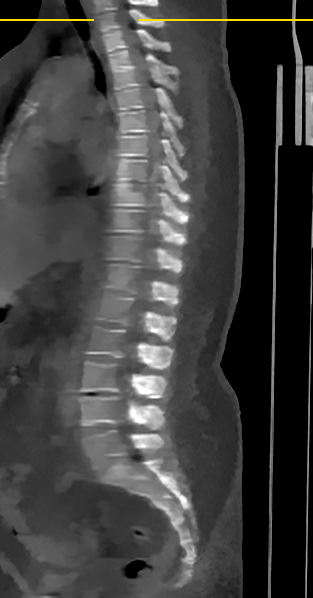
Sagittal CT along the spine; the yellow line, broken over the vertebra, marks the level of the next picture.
Level: T1.
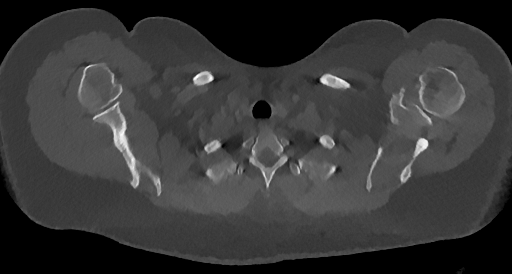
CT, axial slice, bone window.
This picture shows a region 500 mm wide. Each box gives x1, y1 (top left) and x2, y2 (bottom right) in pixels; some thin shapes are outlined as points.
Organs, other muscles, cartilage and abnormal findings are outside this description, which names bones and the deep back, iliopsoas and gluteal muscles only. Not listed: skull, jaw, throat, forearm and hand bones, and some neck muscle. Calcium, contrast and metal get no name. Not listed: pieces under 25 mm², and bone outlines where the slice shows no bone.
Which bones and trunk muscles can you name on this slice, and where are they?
Labeled structures:
- T1 vertebra: x1=252 y1=133 x2=283 y2=155 and outline 249,158 254,158 265,168 271,168 279,159 287,159 272,175 269,184 269,198 265,197 264,175 258,167 250,163
- Part of T2: x1=288 y1=164 x2=300 y2=175 and x1=238 y1=165 x2=246 y2=177
- Left 1st rib: x1=318 y1=134 x2=334 y2=148
- Left 2nd rib: x1=298 y1=159 x2=336 y2=178
- Right 1st rib: x1=204 y1=140 x2=222 y2=153
- Right 2nd rib: x1=206 y1=161 x2=236 y2=181
- Left clavicle: x1=318 y1=73 x2=347 y2=88
- Right clavicle: x1=193 y1=70 x2=215 y2=85
- Left humerus: x1=418 y1=66 x2=466 y2=118
- Right humerus: x1=78 y1=63 x2=122 y2=111
- Left scapula: outline 404,84 407,88 403,105 417,102 433,119 433,124 415,133 427,139 427,148 413,159 409,178 401,183 402,170 416,143 412,135 404,134 391,121 391,99 and x1=368 y1=153 x2=381 y2=189
- Right scapula: outline 115,101 119,102 126,121 125,135 132,157 158,178 158,195 149,183 133,186 126,161 113,144 112,132 105,124 93,120 93,112
- Left deep back muscles: x1=274 y1=171 x2=300 y2=196
- Right deep back muscles: x1=234 y1=170 x2=263 y2=195